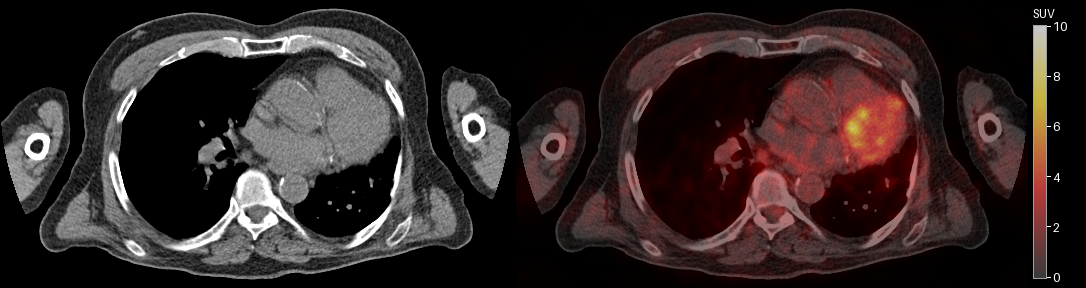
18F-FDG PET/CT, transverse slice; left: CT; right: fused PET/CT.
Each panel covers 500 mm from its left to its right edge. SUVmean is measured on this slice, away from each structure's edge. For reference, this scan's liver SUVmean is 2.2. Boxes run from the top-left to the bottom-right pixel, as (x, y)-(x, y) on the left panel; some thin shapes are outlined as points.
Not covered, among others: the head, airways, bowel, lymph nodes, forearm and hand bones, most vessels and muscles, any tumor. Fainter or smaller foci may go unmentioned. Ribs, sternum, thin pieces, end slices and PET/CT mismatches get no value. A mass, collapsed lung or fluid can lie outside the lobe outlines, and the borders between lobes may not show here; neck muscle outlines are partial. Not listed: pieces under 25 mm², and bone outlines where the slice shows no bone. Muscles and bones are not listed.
Thoracic level.
| Structure | Location | Uptake |
|---|---|---|
| lower lobe of the left lung | (295, 169)-(391, 236) | mean SUV 0.8, well below the liver |
| lower lobe of the right lung | (120, 103)-(247, 238) | mean SUV 0.7, well below the liver |
| middle lobe of the right lung | (134, 77)-(254, 144) | mean SUV 0.5, well below the liver |
| upper lobe of the left lung | (352, 137)-(399, 185) | mean SUV 1.4, below the liver |
| upper lobe of the right lung | (155, 54)-(283, 93) | mean SUV 0.4, well below the liver |
| heart muscle | (326, 97)-(388, 162) | mean SUV 4.1, above the liver |
| left atrium | (257, 125)-(330, 168) | mean SUV 1.7, below the liver |
| left ventricle | (340, 111)-(374, 147) | mean SUV 3.6, above the liver |
| right ventricle | (315, 66)-(370, 107) | mean SUV 1.7, below the liver |
| aorta | (274, 79)-(317, 125) and (278, 174)-(308, 204) | mean SUV 1.6, below the liver |